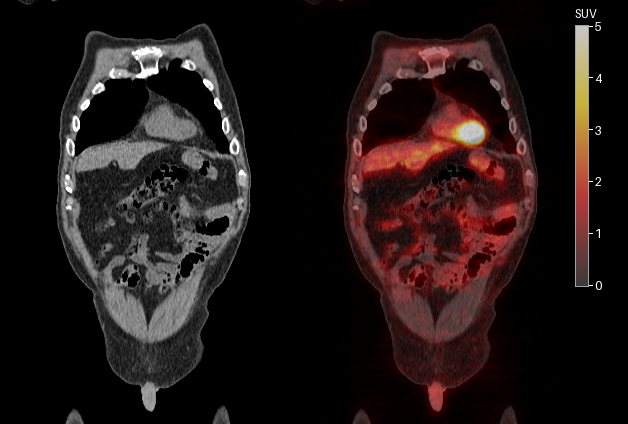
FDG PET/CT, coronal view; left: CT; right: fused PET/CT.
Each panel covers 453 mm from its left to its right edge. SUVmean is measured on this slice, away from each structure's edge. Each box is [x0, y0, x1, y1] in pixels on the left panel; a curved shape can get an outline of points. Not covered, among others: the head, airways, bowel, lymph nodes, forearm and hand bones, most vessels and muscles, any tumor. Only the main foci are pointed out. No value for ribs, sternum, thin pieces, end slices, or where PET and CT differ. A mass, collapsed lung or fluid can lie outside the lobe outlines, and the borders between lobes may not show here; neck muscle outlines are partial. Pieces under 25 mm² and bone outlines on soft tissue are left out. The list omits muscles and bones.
The plane lies in the front part of the trunk.
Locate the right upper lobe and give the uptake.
At [101, 81, 147, 100]; SUVmean 0.1.
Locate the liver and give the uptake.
At [76, 141, 166, 170]; SUVmean 1.9.
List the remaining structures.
Right middle lobe: [75, 96, 145, 153]; SUVmean 0.2
Left upper lobe: outline 174,62 178,62 177,69 185,69 195,73 203,87 209,92 212,104 220,118 220,128 227,146 222,151 219,151 216,143 207,134 202,122 194,113 185,108 180,102 171,100 149,87 148,79 156,77 160,71 166,71 167,73; SUVmean 0.2
Right ventricle: [145, 105, 186, 140]; SUVmean 2.5
Myocardium: [183, 120, 195, 134]; peak above SUV 5, the top of the scale